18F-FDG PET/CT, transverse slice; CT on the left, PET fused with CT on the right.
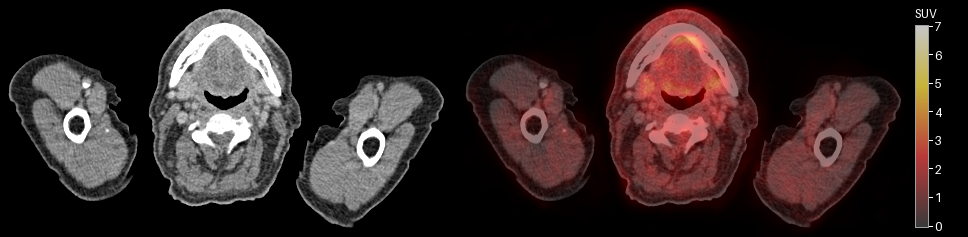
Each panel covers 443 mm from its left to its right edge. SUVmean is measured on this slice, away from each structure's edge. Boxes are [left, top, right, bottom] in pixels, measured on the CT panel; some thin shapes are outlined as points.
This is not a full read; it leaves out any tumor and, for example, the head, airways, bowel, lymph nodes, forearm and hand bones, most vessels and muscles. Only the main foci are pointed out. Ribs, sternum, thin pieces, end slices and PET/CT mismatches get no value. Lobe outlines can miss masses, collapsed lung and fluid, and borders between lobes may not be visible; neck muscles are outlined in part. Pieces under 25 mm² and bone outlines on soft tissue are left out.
Level of the middle cervical spine.
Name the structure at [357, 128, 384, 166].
Left humerus, SUVmean 0.5.
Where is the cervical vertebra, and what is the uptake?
At [192, 114, 250, 153] and [189, 122, 199, 128]; SUVmean 1.8.
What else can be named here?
Right humerus: [64, 108, 90, 143]; SUVmean 0.7
Focal uptake at the level of the middle of the neck, over 4 cm in front of the spine, at [220, 37, 241, 46]: peak SUV 3.9 in this picture.